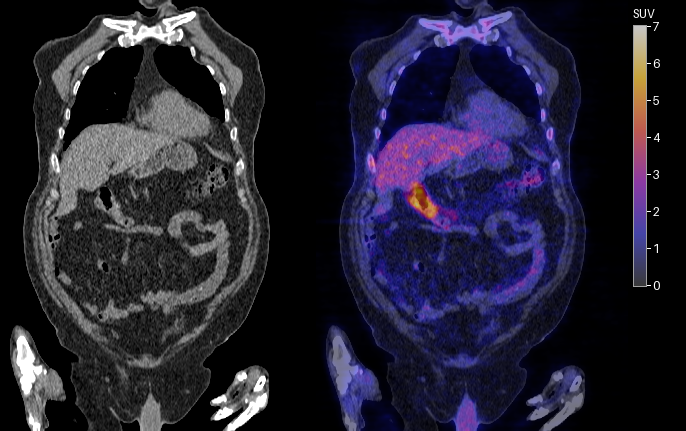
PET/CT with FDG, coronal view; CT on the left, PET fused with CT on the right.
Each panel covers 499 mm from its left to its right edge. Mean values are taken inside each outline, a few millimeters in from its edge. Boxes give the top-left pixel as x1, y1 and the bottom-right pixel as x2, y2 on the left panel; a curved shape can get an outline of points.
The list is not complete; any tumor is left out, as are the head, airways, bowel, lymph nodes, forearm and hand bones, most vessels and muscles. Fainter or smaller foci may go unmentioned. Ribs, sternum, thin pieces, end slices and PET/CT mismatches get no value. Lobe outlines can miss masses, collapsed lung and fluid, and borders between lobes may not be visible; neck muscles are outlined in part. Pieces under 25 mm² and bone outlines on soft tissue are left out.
The plane lies in the front part of the trunk.
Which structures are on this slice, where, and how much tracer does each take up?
The liver is at x1=55 y1=124 x2=175 y2=215, SUVmean 2.5. Right lower lobe: x1=63 y1=139 x2=70 y2=149. Right middle lobe, x1=63 y1=90 x2=128 y2=140, SUVmean 0.5. Left upper lobe, x1=155 y1=45 x2=224 y2=121, SUVmean 0.5. Right upper lobe x1=77 y1=45 x2=142 y2=93: SUVmean 0.5. The stomach is at x1=127 y1=141 x2=196 y2=177, SUVmean 1.5. Myocardium, x1=181 y1=107 x2=209 y2=136, SUVmean 1.2. Left ventricle at x1=195 y1=120 x2=199 y2=125. Right ventricle x1=141 y1=88 x2=191 y2=138: SUVmean 1.4. Left clavicle, x1=163 y1=11 x2=194 y2=29, SUVmean 1.8. The right clavicle is at x1=104 y1=19 x2=135 y2=31, SUVmean 2.0. Sternum: x1=132 y1=26 x2=167 y2=44. The right ribs are at x1=98 y1=52 x2=102 y2=59 and x1=83 y1=67 x2=87 y2=74 and x1=74 y1=81 x2=79 y2=95 and x1=65 y1=109 x2=69 y2=119 and x1=59 y1=127 x2=63 y2=138 and x1=52 y1=154 x2=58 y2=170. Left ribs at x1=179 y1=30 x2=181 y2=40 and x1=191 y1=47 x2=193 y2=55 and x1=207 y1=66 x2=212 y2=74 and x1=219 y1=82 x2=224 y2=95 and x1=224 y1=109 x2=228 y2=121 and x1=230 y1=127 x2=235 y2=140 and x1=238 y1=159 x2=242 y2=166.
There is increased uptake at x1=92 y1=184 x2=120 y2=216 (peak SUV 6.3 in this picture).